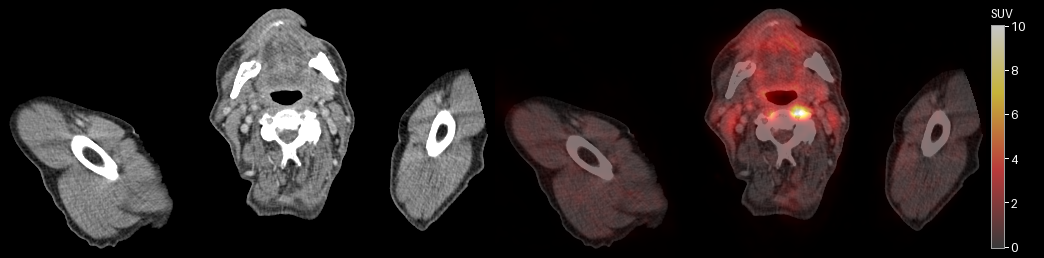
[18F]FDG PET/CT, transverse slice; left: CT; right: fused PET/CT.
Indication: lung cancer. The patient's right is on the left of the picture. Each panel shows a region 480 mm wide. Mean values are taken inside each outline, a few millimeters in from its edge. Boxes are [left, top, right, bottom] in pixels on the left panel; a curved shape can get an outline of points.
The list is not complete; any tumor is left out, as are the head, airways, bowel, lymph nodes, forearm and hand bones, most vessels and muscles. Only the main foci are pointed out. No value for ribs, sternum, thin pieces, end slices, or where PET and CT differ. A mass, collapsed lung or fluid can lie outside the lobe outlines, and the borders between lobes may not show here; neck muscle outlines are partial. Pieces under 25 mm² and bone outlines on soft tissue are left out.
Level of the middle cervical spine.
Left humerus, [426, 111, 454, 158], SUVmean 0.6. The right humerus is at [72, 136, 119, 182], SUVmean 0.5. Cervical vertebrae (parts of two levels): [260, 111, 319, 140] and outline 300,128 302,128 302,131 301,136 299,137 304,142 297,145 295,148 295,154 298,158 299,164 297,164 292,157 288,157 286,164 282,165 282,146 277,142 276,138 282,141 285,145 289,145 300,136.
A focus of increased uptake lies at the edge of the spine, at [294, 103, 316, 119]; peak above SUV 10, the top of the scale. A focus of increased uptake lies at the edge of the spine, at [272, 110, 279, 118]; peak SUV 5.5 in this picture. There is a focus of increased uptake at the level of the middle of the neck, right of the midline, in front of the spine (peak SUV 4.4 in this picture), at [266, 91, 271, 96]. At the edge of a vertebra, degenerative change or muscle can take up FDG; infection, inflammation or a tumor can look the same.